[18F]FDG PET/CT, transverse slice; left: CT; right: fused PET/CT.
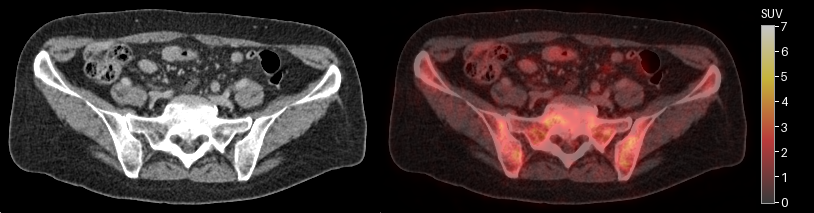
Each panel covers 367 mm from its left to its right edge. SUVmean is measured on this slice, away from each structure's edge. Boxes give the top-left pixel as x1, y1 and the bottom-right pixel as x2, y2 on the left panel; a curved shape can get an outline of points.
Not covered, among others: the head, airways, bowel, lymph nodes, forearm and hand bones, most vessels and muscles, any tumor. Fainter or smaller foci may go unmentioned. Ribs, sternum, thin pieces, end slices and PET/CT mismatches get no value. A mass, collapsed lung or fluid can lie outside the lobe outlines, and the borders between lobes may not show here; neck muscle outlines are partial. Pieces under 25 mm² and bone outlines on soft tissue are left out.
Pelvis.
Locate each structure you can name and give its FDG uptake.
Left iliac artery: x1=236 y1=77 x2=249 y2=89. Right iliac artery at x1=122 y1=77 x2=130 y2=84. Left iliac vein: x1=210 y1=96 x2=232 y2=105. Right iliac vein at x1=150 y1=90 x2=163 y2=99. Left paraspinal muscles, x1=193 y1=157 x2=230 y2=182, mean SUV 0.9. Right paraspinal muscles, x1=144 y1=157 x2=181 y2=179, mean SUV 0.7. Left gluteus maximus: x1=262 y1=159 x2=280 y2=169. The right gluteus maximus is at x1=88 y1=148 x2=116 y2=167. Left gluteus medius x1=264 y1=97 x2=330 y2=155: mean SUV 0.8. Right gluteus medius, outline 40,85 50,86 87,108 106,128 113,149 105,149 60,118 40,92, mean SUV 0.7. Left psoas muscle x1=236 y1=82 x2=261 y2=105: mean SUV 0.9. The left iliacus muscle is at outline 313,82 315,84 309,90 292,101 272,112 256,115 256,111 269,105 273,100 300,93. The right psoas muscle is at x1=113 y1=82 x2=146 y2=102, mean SUV 0.8. Right iliacus muscle: outline 71,85 84,88 123,110 102,107 85,98. Left iliac bone outline 331,63 335,63 340,71 338,89 330,95 290,105 277,115 267,126 249,178 237,178 234,167 236,143 250,133 256,119 270,116 309,94 324,78: mean SUV 2.4. Right iliac bone, outline 42,50 47,51 53,69 71,90 100,110 120,116 127,114 127,130 141,148 141,165 135,178 128,176 120,164 113,137 102,117 78,96 63,92 36,75 34,60, mean SUV 2.1. The sacrum is at x1=127 y1=102 x2=252 y2=167, mean SUV 2.4.